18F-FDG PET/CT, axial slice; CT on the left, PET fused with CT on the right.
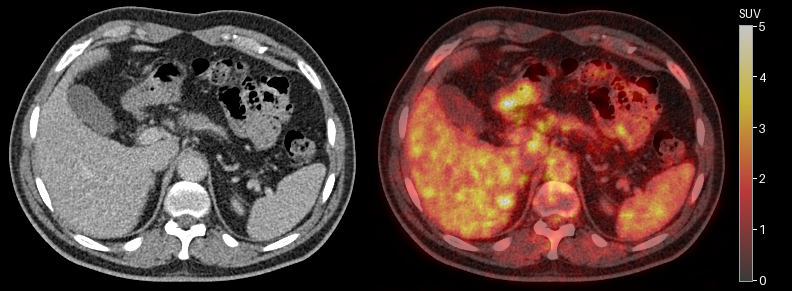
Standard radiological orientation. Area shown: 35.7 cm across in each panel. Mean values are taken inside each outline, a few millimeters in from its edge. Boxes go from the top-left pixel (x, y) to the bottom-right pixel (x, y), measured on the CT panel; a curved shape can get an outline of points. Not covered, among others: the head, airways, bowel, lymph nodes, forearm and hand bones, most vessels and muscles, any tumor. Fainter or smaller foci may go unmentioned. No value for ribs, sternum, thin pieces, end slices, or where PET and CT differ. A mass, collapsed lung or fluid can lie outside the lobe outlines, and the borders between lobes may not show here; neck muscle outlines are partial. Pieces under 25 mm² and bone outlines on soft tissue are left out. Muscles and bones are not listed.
Abdomen.
| Structure | Location | Uptake |
|---|---|---|
| right adrenal | (150, 172) to (155, 191) | - |
| gallbladder | (67, 85) to (113, 133) | mean SUV 1.1 |
| left kidney | (231, 197) to (244, 214) | - |
| liver | (36, 48) to (178, 238) and (133, 45) to (152, 51) | mean SUV 2.6 outside the focus |
| pancreas | (179, 111) to (226, 137) | mean SUV 2.1 |
| spleen | (247, 163) to (326, 241) | mean SUV 2.3 |
| stomach with its contents | (122, 61) to (186, 110) | mean SUV 2.0; within 1 cm of its outline or inside it: peak above the display maximum of SUV 5 |
| aorta | (178, 155) to (207, 181) | mean SUV 2.4 |
| IVC | (148, 146) to (173, 170) | mean SUV 1.7 |
| portal or splenic vein | (138, 126) to (164, 144) and (265, 186) to (272, 194) | mean SUV 2.1 |
A focus of increased uptake lies over the liver, at (130, 197) to (140, 206); SUV up to 4.8 here.